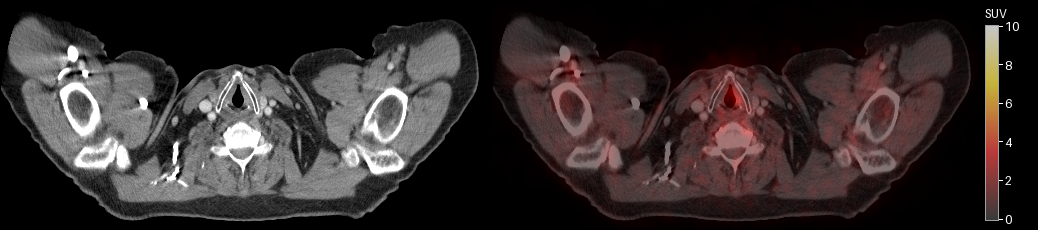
PET/CT with FDG, transverse slice; CT on the left, PET fused with CT on the right.
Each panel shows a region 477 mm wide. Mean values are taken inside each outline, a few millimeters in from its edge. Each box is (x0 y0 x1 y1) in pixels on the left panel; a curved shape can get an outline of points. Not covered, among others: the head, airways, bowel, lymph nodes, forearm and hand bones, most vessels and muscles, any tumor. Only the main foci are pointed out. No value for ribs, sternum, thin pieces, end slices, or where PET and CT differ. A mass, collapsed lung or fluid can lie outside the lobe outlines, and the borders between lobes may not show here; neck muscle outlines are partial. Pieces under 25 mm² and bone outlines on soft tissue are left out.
Level of the lower cervical spine.
Left thyroid lobe at (260 96 266 114). Left deep back muscles (part), (251 160 277 188), SUVmean about 0.9. The right deep back muscles (part) are at (204 163 234 188), SUVmean about 0.9. Left clavicle: (345 144 360 164). Right clavicle: (116 146 127 166). Left humerus (362 86 407 144): SUVmean about 0.9. Right humerus (60 81 98 135): SUVmean about 1.0. The left scapula is at (357 135 402 173), SUVmean about 0.7. Right scapula, (76 137 117 167), SUVmean about 0.6. The cervical vertebrae (parts of two levels) are at (223 124 259 146) and outline 228,143 230,144 227,147 228,151 237,160 247,160 252,152 264,143 271,144 271,148 265,152 254,152 243,169 230,155 215,154 211,149 214,146 227,147, SUVmean about 1.5.